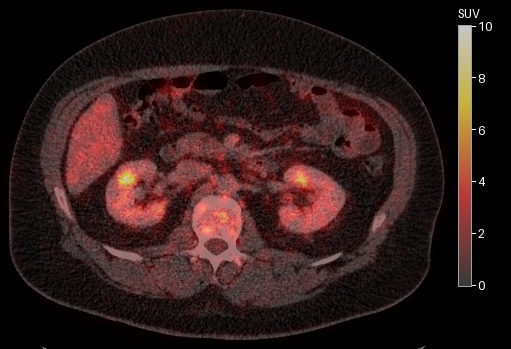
[18F]FDG PET/CT, axial slice; fused image.
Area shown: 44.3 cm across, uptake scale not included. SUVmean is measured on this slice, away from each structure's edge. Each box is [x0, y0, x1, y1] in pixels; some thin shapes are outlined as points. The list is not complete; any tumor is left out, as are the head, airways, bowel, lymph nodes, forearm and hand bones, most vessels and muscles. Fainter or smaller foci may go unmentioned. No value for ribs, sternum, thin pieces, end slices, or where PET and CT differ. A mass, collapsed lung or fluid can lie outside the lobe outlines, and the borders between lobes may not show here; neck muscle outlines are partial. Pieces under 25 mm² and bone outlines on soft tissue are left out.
Abdomen.
Structures:
- Left kidney: [278, 165, 344, 232]; mean SUV 2.9, similar to the liver
- Right kidney: [106, 160, 165, 225]; mean SUV 3.5, above the liver
- Liver: [66, 93, 122, 195]; mean SUV 2.6
- Pancreas: [180, 133, 227, 158]; mean SUV 1.6, below the liver
- Aorta: [217, 174, 239, 193]; mean SUV 1.7, below the liver
- IVC: [177, 160, 210, 179]; mean SUV 1.8, below the liver
- Left paraspinal muscles: [220, 260, 304, 302]; mean SUV 0.7
- Right paraspinal muscles: [111, 259, 208, 293]; mean SUV 0.9
- Left psoas muscle: [243, 219, 259, 245]
- Right psoas muscle: [171, 216, 191, 244]; mean SUV 1.4
- Vertebra: [189, 199, 248, 272]; mean SUV 3.1
- Right ribs: [55, 188, 70, 213] and [103, 245, 140, 259]
- Left ribs: [372, 216, 384, 229] and [314, 253, 341, 264]
On PET there is increased uptake at [294, 171, 308, 186], in or next to the left kidney (SUV up to 6.3 here). On PET there is increased uptake at [118, 170, 136, 188] and [156, 205, 162, 211], in or next to the right kidney (highest among them: SUV up to 9.0 here).